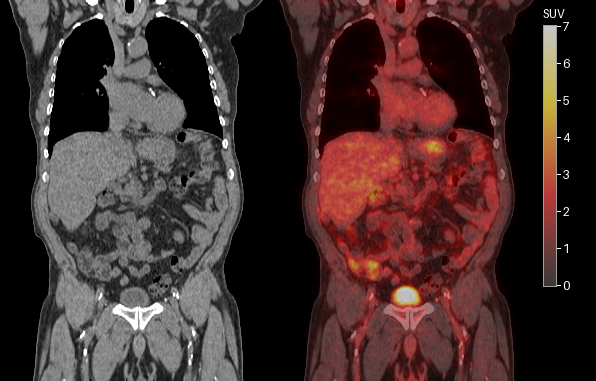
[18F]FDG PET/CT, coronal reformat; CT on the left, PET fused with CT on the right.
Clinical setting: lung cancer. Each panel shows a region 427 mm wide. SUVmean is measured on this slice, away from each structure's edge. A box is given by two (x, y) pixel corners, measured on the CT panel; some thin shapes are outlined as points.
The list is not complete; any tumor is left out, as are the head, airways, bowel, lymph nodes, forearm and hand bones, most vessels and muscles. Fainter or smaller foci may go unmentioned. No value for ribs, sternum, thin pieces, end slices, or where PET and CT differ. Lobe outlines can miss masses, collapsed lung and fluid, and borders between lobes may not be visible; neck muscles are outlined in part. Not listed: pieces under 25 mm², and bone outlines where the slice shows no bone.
The plane lies in the middle of the trunk.
[{"structure": "urinary bladder", "location": "(120, 287)-(148, 307)", "uptake": "peak above SUV 7, the top of the scale"}, {"structure": "liver", "location": "(47, 131)-(129, 230)", "uptake": "SUVmean 2.6"}, {"structure": "left lower lobe", "location": "(183, 83)-(221, 136)", "uptake": "SUVmean 0.3"}, {"structure": "right lower lobe", "location": "(48, 109)-(107, 155)", "uptake": "SUVmean 0.3"}, {"structure": "right middle lobe", "location": "(51, 79)-(107, 117)", "uptake": "SUVmean 0.5"}, {"structure": "left upper lobe", "location": "(146, 17)-(207, 98)", "uptake": "SUVmean 0.3"}, {"structure": "right upper lobe", "location": "(55, 19)-(113, 85)", "uptake": "SUVmean 0.4"}, {"structure": "pancreas", "location": "(123, 180)-(141, 196) and (155, 163)-(170, 172)", "uptake": "SUVmean 1.8"}, {"structure": "stomach", "location": "(139, 137)-(176, 164)", "uptake": "SUVmean 2.6; within 1 cm of its outline or inside it: peak SUV 4.7 in this picture"}, {"structure": "left thyroid lobe", "location": "(128, 0)-(145, 27)", "uptake": "SUVmean 1.6"}, {"structure": "right thyroid lobe", "location": "(115, 6)-(127, 23)", "uptake": "SUVmean 1.1"}, {"structure": "myocardium", "location": "outline (163, 92) (176, 94) (185, 107) (182, 123) (176, 129) (166, 130) (165, 132) (149, 129) (147, 125) (148, 122) (156, 126) (165, 126) (166, 124) (171, 124) (177, 115) (175, 103) (169, 98) (159, 97)", "uptake": "SUVmean 1.4"}, {"structure": "left atrium", "location": "(111, 84)-(156, 121)", "uptake": "SUVmean 2.2"}, {"structure": "right atrium", "location": "(111, 113)-(126, 123)", "uptake": "SUVmean 1.9"}, {"structure": "left ventricle", "location": "(149, 98)-(176, 125)", "uptake": "SUVmean 2.4"}, {"structure": "aorta", "location": "(128, 39)-(148, 57)", "uptake": "SUVmean 1.9"}, {"structure": "left external iliac or femoral artery", "location": "(171, 287)-(178, 296)"}, {"structure": "right external iliac or femoral artery", "location": "(96, 287)-(103, 297)"}, {"structure": "left external iliac or femoral vein", "location": "(168, 295)-(178, 312)"}, {"structure": "right external iliac or femoral vein", "location": "(98, 297)-(105, 307)"}, {"structure": "inferior vena cava", "location": "(104, 116)-(128, 172)", "uptake": "SUVmean 1.9"}, {"structure": "portal and splenic vein", "location": "(153, 171)-(157, 175)"}, {"structure": "pulmonary artery", "location": "(120, 58)-(150, 78)", "uptake": "SUVmean 1.9"}, {"structure": "left iliopsoas", "location": "(180, 268)-(211, 326)", "uptake": "SUVmean 1.0"}, {"structure": "right iliopsoas", "location": "(64, 274)-(94, 329)", "uptake": "SUVmean 0.9"}, {"structure": "left pubic bone", "location": "(138, 302)-(162, 329)", "uptake": "SUVmean 1.5"}, {"structure": "right pubic bone", "location": "(112, 304)-(136, 329)", "uptake": "SUVmean 1.6"}, {"structure": "left clavicle", "location": "(156, 0)-(165, 5)"}, {"structure": "right clavicle", "location": "(86, 0)-(96, 5)"}, {"structure": "right ribs", "location": "(91, 13)-(101, 18) and (73, 23)-(79, 27) and (59, 39)-(63, 48) and (53, 56)-(56, 65) and (51, 73)-(54, 82) and (49, 88)-(53, 97) and (47, 103)-(51, 113) and (44, 126)-(48, 134) and (44, 148)-(47, 157) and (43, 171)-(45, 181)"}, {"structure": "left ribs", "location": "(156, 11)-(171, 18) and (180, 21)-(187, 25) and (196, 34)-(200, 40) and (202, 49)-(207, 57) and (208, 66)-(212, 72) and (210, 81)-(215, 89) and (213, 96)-(219, 106) and (219, 116)-(223, 125) and (222, 139)-(226, 147) and (229, 169)-(232, 177)"}]
Further areas of uptake in the abdomen or pelvis: (98, 261)-(105, 267) and (101, 193)-(102, 198); highest among them: peak SUV 5.0 in this picture.